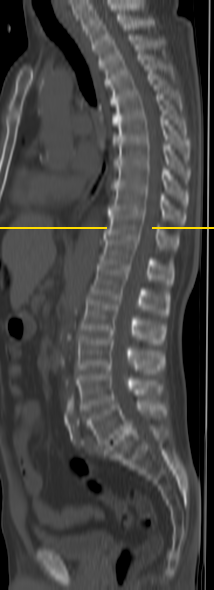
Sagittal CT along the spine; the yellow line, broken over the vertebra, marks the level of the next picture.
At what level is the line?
The line runs through the body of T11.
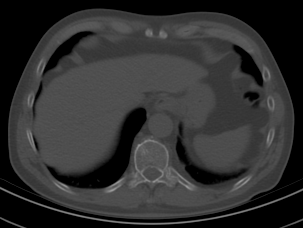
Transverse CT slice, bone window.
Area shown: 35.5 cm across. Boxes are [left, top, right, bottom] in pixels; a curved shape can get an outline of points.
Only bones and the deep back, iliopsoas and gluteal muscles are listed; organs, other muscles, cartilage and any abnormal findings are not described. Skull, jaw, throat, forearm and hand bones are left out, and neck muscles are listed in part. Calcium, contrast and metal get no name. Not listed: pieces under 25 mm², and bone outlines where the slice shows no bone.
Structures:
T11 vertebra: [127, 139, 175, 187]
Left 7th rib: [262, 67, 269, 81]
Left 8th rib: [268, 96, 273, 110]
Left 9th rib: [267, 129, 273, 146]
Left 10th rib: [231, 176, 251, 191]
Left 11th rib: [168, 167, 197, 190]
Right 7th rib: [36, 59, 44, 75]
Right 8th rib: [28, 93, 33, 107]
Right 9th rib: [27, 130, 35, 151]
Right 10th rib: [53, 181, 72, 193]
Right 11th rib: [104, 178, 126, 192] and [130, 170, 134, 177]
Left deep back muscles: [156, 186, 202, 205]
Right deep back muscles: [107, 186, 147, 204]